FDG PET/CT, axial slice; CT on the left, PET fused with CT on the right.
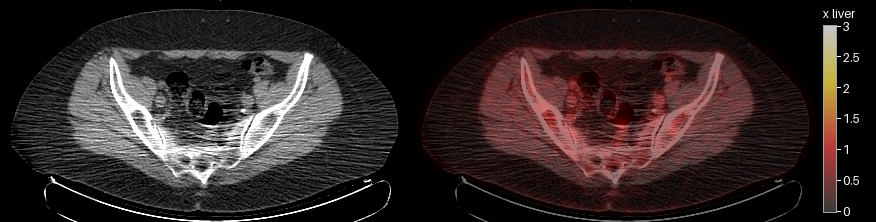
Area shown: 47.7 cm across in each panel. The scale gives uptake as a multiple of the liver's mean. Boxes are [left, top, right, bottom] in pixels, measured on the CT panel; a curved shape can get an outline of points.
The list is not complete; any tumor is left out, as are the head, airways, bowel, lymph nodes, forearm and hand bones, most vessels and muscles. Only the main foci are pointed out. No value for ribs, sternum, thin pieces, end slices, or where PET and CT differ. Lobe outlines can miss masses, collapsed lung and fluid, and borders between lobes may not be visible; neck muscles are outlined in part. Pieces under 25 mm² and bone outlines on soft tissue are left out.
Pelvic level.
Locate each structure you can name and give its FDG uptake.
The right iliac artery is at [158, 82, 163, 87]. Left iliac vein: [242, 95, 253, 105]. Right iliac vein: [156, 96, 165, 106]. The left paraspinal muscles are at [216, 171, 228, 180]. Left gluteus maximus, outline 317,129 321,130 322,135 313,148 251,176 239,175 243,165 276,143, about 0.3 x liver. The right gluteus maximus is at outline 75,121 97,125 159,160 170,172 172,181 161,181 133,165 87,147 74,135 72,125, about 0.3 x liver. Left gluteus medius [276, 71, 339, 137]: about 0.4 x liver. The right gluteus medius is at [71, 63, 132, 135], about 0.5 x liver. The left gluteus minimus is at outline 312,63 318,65 321,70 315,88 296,109 290,112 303,92 308,69, about 0.3 x liver. The right gluteus minimus is at outline 101,60 106,63 108,84 122,115 110,104 101,88 99,78. The left iliopsoas muscle is at [252, 59, 302, 108], about 0.4 x liver. The right iliopsoas muscle is at [116, 57, 155, 106], about 0.5 x liver. The left iliac bone is at outline 305,54 312,57 300,96 282,116 271,135 257,149 243,157 244,138 253,119 257,114 283,101 292,92, about 0.6 x liver. Right iliac bone outline 110,58 117,66 124,90 148,112 150,124 157,130 162,144 161,155 152,151 136,134 115,98 110,85: about 0.7 x liver. Sacrum, outline 249,118 242,137 242,157 232,167 217,167 205,183 188,171 176,176 166,165 162,156 163,141 160,131 176,147 222,147 228,144 228,133 235,125, about 0.5 x liver.